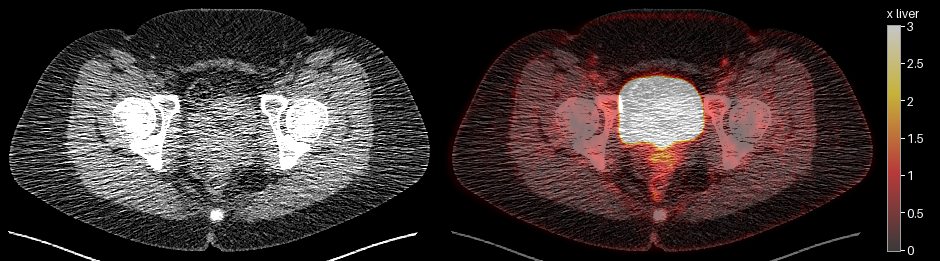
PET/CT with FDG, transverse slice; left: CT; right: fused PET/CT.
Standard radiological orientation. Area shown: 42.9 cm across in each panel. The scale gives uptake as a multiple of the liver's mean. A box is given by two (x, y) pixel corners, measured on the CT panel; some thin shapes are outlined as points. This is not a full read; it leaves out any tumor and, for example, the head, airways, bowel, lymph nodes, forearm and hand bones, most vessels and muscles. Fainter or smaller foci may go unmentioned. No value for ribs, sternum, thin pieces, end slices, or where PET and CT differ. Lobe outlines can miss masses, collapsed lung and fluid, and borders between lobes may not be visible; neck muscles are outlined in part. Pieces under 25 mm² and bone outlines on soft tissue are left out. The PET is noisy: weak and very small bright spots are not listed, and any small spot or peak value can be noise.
Pelvic level.
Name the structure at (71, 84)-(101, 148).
Right gluteus medius, mean uptake 0.3 times the liver's.
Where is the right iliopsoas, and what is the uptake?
At (123, 66)-(148, 89); mean uptake 0.4 times the liver's.
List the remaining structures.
Left iliopsoas: (291, 67)-(321, 95); mean uptake 0.3 times the liver's
Right external iliac or femoral vein: (154, 76)-(164, 86)
Coccyx or lowest sacrum: (210, 209)-(222, 219)
Right gluteus minimus: (97, 113)-(111, 137)
Left acetabulum, superior pubic ramus and ischium: (260, 94)-(309, 169); mean uptake 0.6 times the liver's
Left gluteus medius: (345, 130)-(356, 143)
Urinary bladder: (188, 112)-(212, 130) and (238, 99)-(253, 130); peak above 3 times the liver's mean, the top of the scale
Right gluteus maximus: (71, 137)-(187, 219); mean uptake 0.3 times the liver's
Left femur: (285, 99)-(330, 142); mean uptake 0.4 times the liver's
Left gluteus maximus: outline (360, 141) (366, 143) (364, 163) (332, 193) (268, 219) (248, 220) (240, 213) (243, 203) (249, 198); mean uptake 0.3 times the liver's
Right acetabulum, superior pubic ramus and ischium: (129, 95)-(179, 169); mean uptake 0.7 times the liver's
Right femur: (111, 97)-(156, 141); mean uptake 0.4 times the liver's
Left external iliac or femoral vein: (274, 78)-(285, 89)
Right external iliac or femoral artery: (146, 70)-(154, 79)
Left external iliac or femoral artery: (285, 72)-(293, 80)
Increased uptake in or close to the urinary bladder lies at (176, 76)-(260, 148); peak above 3 times the liver's mean, the top of the scale. The bladder's uptake reaches beyond its CT outline.